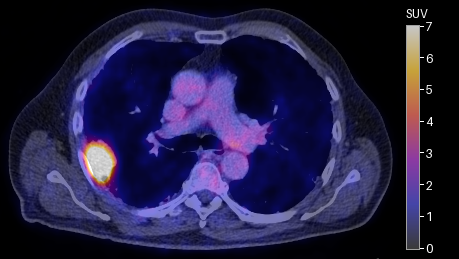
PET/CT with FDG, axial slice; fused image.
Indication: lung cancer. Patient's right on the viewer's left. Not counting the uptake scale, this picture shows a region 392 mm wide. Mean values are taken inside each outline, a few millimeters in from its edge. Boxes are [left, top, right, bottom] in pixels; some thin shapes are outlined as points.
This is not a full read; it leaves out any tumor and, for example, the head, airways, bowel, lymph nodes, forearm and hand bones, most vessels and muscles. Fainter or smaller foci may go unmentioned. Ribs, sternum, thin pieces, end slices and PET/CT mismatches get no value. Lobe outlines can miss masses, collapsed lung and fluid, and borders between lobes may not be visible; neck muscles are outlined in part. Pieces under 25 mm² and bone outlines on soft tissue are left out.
Thoracic level.
The lower lobe of the left lung is at [231, 172, 310, 212], mean SUV 0.8. The lower lobe of the right lung is at [115, 153, 196, 206], mean SUV 0.8. Upper lobe of the left lung, [223, 36, 331, 189], mean SUV 0.7. The upper lobe of the right lung is at [84, 41, 202, 182], mean SUV 0.8. Aorta, [174, 70, 205, 104] and [221, 152, 248, 180], mean SUV 2.1. The pulmonary artery is at outline 218,76 230,81 233,114 256,136 256,146 251,151 241,151 227,143 208,118 179,134 166,132 167,125 183,121 200,108 212,81, mean SUV 2.1. The left paraspinal muscles are at [209, 210, 240, 234], mean SUV 1.0. Right paraspinal muscles [161, 210, 197, 229]: mean SUV 1.1. Left scapula at outline 352,170 356,170 359,174 357,180 343,185 330,204 305,219 301,218 305,213 314,212 325,205. The right scapula is at outline 52,171 57,171 62,176 74,196 87,208 107,215 109,218 104,219 79,205 64,184 51,181 48,178 48,174. Sternum: [195, 31, 225, 43]. Vertebrae (parts of three levels) [187, 162, 222, 192] and [187, 196, 200, 203] and [211, 196, 220, 205] and [186, 201, 220, 218] and [171, 209, 180, 214] and [200, 221, 205, 226]: mean SUV 2.1. Right ribs at [106, 32, 137, 58] and [77, 82, 86, 100] and [74, 113, 82, 135] and [78, 152, 93, 185] and outline 185,183 189,194 168,212 161,216 140,214 143,210 155,209 176,199 182,193. Left ribs at [281, 36, 305, 58] and [326, 78, 337, 100] and [332, 121, 340, 141] and [323, 159, 333, 185] and outline 225,186 227,196 252,213 277,215 294,212 290,217 276,221 243,219 223,200 221,195.
A focus of increased uptake lies in the chest, right of the midline, next to the upper lobe of the right lung and a right rib, at [83, 142, 115, 185]; peak above the display maximum of SUV 7.